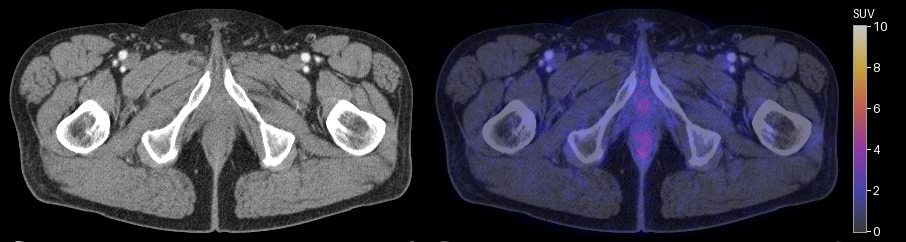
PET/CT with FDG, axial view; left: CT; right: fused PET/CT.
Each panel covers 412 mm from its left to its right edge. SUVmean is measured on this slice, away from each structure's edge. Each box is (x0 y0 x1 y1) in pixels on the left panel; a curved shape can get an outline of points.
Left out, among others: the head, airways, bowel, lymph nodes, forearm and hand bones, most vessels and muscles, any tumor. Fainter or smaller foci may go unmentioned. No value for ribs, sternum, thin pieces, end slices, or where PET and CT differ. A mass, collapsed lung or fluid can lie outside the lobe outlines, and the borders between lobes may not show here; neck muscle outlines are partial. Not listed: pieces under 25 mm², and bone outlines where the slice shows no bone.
Pelvis.
Left gluteus maximus (238 160 386 215): SUVmean 0.5. Right gluteus maximus, (50 157 192 215), SUVmean 0.6. Left iliopsoas, (318 73 348 103), SUVmean 0.7. Right iliopsoas (84 71 114 103): SUVmean 0.8. Left ischium and pubic bone outline 225,70 229,70 265,124 294,136 289,152 275,166 265,166 262,161 265,150 261,131 225,87: SUVmean 1.2. Right ischium and pubic bone outline 207,71 211,79 208,90 184,119 175,136 177,153 174,158 158,163 145,149 142,136 145,131 160,130 171,124: SUVmean 0.9. Left femur (326 100 386 155): SUVmean 0.6. The right femur is at (56 100 109 153), SUVmean 0.7.